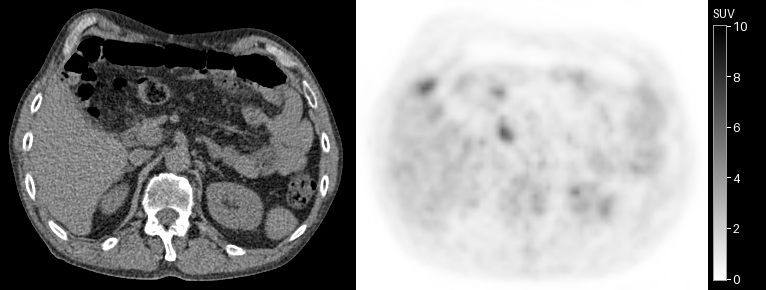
PET/CT with FDG, transverse slice; CT on the left, PET in inverted gray scale on the right.
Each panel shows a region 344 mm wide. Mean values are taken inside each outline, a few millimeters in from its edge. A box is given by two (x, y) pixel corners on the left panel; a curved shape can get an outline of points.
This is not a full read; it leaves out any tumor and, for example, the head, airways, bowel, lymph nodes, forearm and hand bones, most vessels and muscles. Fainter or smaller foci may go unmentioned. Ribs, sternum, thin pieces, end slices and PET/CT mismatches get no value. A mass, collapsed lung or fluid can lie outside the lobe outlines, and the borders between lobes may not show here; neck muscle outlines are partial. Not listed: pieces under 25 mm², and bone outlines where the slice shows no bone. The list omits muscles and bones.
The slice passes through the abdomen.
Anatomy and uptake:
- Left adrenal: (208, 162)-(218, 171)
- Right adrenal: (122, 165)-(135, 173)
- Left kidney: (206, 182)-(262, 228); mean SUV 2.4
- Right kidney: (100, 183)-(128, 213); mean SUV 1.9
- Liver: (31, 82)-(127, 235); mean SUV 2.0 away from the focus
- Pancreas: (132, 119)-(162, 145)
- Spleen: (265, 206)-(296, 239)
- Aorta: (165, 146)-(190, 170); mean SUV 1.6
- IVC: (128, 148)-(150, 164); mean SUV 1.7
Focal uptake in the pancreas, at (143, 125)-(155, 140): SUV up to 6.1 here. A focus of increased uptake lies at the edge of the liver, at (62, 80)-(77, 94); SUV up to 5.9 here.